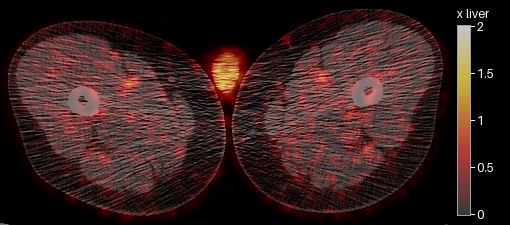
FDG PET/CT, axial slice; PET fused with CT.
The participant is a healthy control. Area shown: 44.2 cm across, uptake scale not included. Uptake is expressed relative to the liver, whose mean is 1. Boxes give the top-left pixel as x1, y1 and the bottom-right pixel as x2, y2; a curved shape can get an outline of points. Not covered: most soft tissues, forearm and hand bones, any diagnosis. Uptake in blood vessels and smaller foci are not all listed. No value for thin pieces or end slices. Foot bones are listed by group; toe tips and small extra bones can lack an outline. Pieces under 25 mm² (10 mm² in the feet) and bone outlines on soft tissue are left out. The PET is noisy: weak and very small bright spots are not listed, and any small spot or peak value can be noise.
Thighs.
The left femur is at x1=351 y1=76 x2=383 y2=106, mean uptake 0.2 times the liver's. Right femur, x1=67 y1=86 x2=99 y2=115, mean uptake 0.2 times the liver's.
A focus of increased uptake lies between the thighs, at x1=212 y1=52 x2=243 y2=95; peak uptake 1.4 times the liver's mean.